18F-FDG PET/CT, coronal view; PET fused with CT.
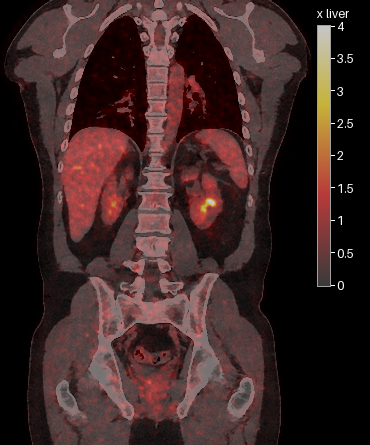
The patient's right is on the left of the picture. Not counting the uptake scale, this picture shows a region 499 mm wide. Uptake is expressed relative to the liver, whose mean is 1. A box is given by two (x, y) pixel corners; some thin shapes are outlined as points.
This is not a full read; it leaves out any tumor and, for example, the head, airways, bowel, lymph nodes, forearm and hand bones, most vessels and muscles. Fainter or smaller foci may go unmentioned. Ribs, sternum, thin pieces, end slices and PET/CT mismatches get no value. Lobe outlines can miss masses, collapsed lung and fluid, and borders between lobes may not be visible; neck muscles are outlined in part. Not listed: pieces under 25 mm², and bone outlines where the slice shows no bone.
The plane lies in the back part of the trunk.
Right adrenal gland: (127, 144)-(132, 150). The left kidney is at (190, 172)-(221, 228) and (182, 166)-(198, 179), mean uptake 1.4 times the liver's. The right kidney is at (101, 176)-(122, 224) and (126, 170)-(132, 176), mean uptake 1.2 times the liver's. Liver (63, 126)-(127, 240): mean uptake on this slice 1.0 times the whole liver's mean. The left lower lobe is at (177, 77)-(242, 140) and (183, 65)-(192, 74), mean uptake 0.4 times the liver's. Right lower lobe (69, 67)-(146, 149): mean uptake 0.3 times the liver's. Right middle lobe at (76, 91)-(104, 101). Left upper lobe, (175, 14)-(239, 111), mean uptake 0.3 times the liver's. Right upper lobe (77, 15)-(143, 91): mean uptake 0.2 times the liver's. Spleen (196, 127)-(247, 186): mean uptake 0.9 times the liver's. Stomach at (186, 142)-(190, 146). The aorta is at (163, 64)-(183, 145), mean uptake 0.8 times the liver's. The portal and splenic vein is at (215, 165)-(223, 168). Pulmonary artery: (194, 82)-(196, 86). The left deep back muscles are at (165, 0)-(178, 10). Right deep back muscles: (136, 0)-(152, 13). Left gluteus maximus, (244, 329)-(260, 370) and (230, 419)-(254, 444), mean uptake 0.3 times the liver's. Right gluteus maximus (51, 410)-(75, 444) and (45, 349)-(59, 384) and (54, 319)-(65, 333): mean uptake 0.3 times the liver's. Left gluteus medius (209, 282)-(255, 374): mean uptake 0.3 times the liver's. The right gluteus medius is at (51, 281)-(93, 376), mean uptake 0.3 times the liver's. Left gluteus minimus, outline (210, 332) (213, 332) (217, 337) (218, 343) (234, 367) (234, 373) (230, 373) (216, 354), mean uptake 0.3 times the liver's. Right gluteus minimus at outline (94, 336) (95, 345) (93, 346) (93, 353) (91, 355) (91, 358) (79, 373) (82, 369) (83, 362) (88, 352) (93, 346). The left psoas is at (169, 212)-(196, 271), mean uptake 0.2 times the liver's. Right psoas (112, 211)-(135, 263): mean uptake 0.2 times the liver's. The left ilium, acetabulum and ischium are at outline (210, 271) (217, 272) (218, 275) (210, 290) (204, 321) (207, 341) (219, 363) (209, 371) (209, 378) (206, 384) (196, 392) (185, 415) (180, 418) (175, 411) (175, 407) (185, 395) (188, 370) (194, 348) (192, 337) (186, 333) (190, 296) (196, 285), mean uptake 0.4 times the liver's. Right ilium, acetabulum and ischium, (88, 275)-(132, 419), mean uptake 0.4 times the liver's. Sacrum, (115, 292)-(188, 333), mean uptake 0.5 times the liver's. The left femur is at (227, 377)-(254, 418) and (207, 364)-(223, 381), mean uptake 0.1 times the liver's. Right femur (56, 379)-(85, 419) and (88, 372)-(95, 379): mean uptake 0.1 times the liver's. Left scapula outline (249, 1) (254, 4) (248, 15) (249, 25) (254, 34) (254, 45) (257, 49) (263, 51) (263, 60) (259, 61) (252, 54) (252, 34) (245, 22) (235, 16) (222, 14) (215, 9) (215, 7) (219, 7) (226, 14) (242, 15): mean uptake 0.4 times the liver's. The right scapula is at outline (63, 4) (69, 4) (71, 13) (73, 15) (77, 16) (87, 15) (93, 10) (93, 7) (95, 7) (95, 9) (92, 13) (88, 15) (81, 16) (80, 18) (73, 21) (68, 26) (68, 28) (65, 31) (64, 34) (64, 54) (60, 56) (55, 56) (53, 55) (53, 51) (54, 49) (57, 49) (58, 47) (60, 47) (63, 44) (63, 32) (66, 29) (68, 21) (68, 19) (65, 14) (65, 11) (63, 10), mean uptake 0.3 times the liver's. Vertebrae (parts of 17 levels), (154, 0)-(163, 6) and (135, 1)-(140, 6) and (175, 1)-(181, 8) and (151, 9)-(167, 18) and (142, 15)-(155, 28) and (163, 15)-(177, 28) and (147, 29)-(169, 48) and (146, 49)-(168, 64) and (147, 66)-(167, 80) and (147, 82)-(165, 96) and (147, 100)-(165, 114) and (147, 116)-(165, 130) and (149, 134)-(162, 149) and (146, 154)-(165, 168) and (142, 172)-(169, 186) and (138, 191)-(170, 209) and (135, 214)-(170, 231) and (135, 236)-(169, 254) and (123, 259)-(169, 273) and (119, 276)-(143, 291) and (160, 277)-(181, 293), mean uptake 0.6 times the liver's. Right ribs at outline (126, 4) (130, 5) (128, 10) (116, 15) (109, 21) (109, 23) (99, 30) (102, 22) (111, 15) (112, 12) (117, 10) (118, 7) and (135, 16)-(140, 24) and (140, 32)-(147, 40) and (84, 45)-(92, 56) and (143, 46)-(148, 55) and (75, 69)-(82, 80) and (70, 87)-(76, 98) and (65, 104)-(73, 114) and (63, 120)-(70, 131) and (61, 140)-(67, 151) and (58, 162)-(62, 171) and (57, 192)-(61, 203). Left ribs at outline (185, 4) (197, 7) (212, 20) (213, 24) (217, 27) (217, 30) (214, 30) (213, 27) (204, 19) (200, 18) (199, 15) (187, 9) and (178, 19)-(184, 25) and (171, 31)-(178, 40) and (168, 46)-(173, 56) and (224, 47)-(231, 59) and (233, 72)-(239, 83) and (237, 92)-(243, 104) and (242, 111)-(248, 121) and (242, 127)-(248, 138) and (246, 145)-(251, 155) and (249, 165)-(252, 174) and (247, 195)-(251, 206).
On PET there is increased uptake at (200, 199)-(215, 211), in or next to the left kidney (peak over 4 x liver, where the scale ends). On PET there is increased uptake at (112, 202)-(114, 205), in or next to the right kidney (peak uptake 2.3 times the liver's mean).